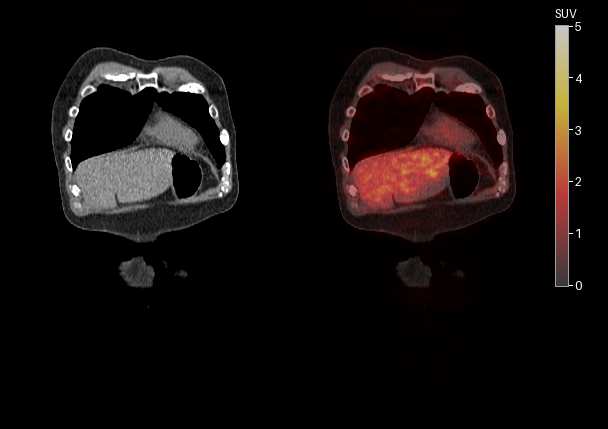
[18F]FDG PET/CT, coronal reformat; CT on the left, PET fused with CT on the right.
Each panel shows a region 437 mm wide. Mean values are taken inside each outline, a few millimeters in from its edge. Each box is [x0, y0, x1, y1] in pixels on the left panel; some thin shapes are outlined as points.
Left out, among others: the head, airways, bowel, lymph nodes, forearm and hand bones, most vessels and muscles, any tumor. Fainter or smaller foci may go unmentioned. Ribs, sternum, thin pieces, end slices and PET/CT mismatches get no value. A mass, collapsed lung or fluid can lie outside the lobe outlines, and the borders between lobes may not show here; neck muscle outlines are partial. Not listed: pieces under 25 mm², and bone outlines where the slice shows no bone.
The plane lies in the front part of the trunk.
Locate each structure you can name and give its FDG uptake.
[{"structure": "liver", "location": "[75, 148, 174, 207]", "uptake": "mean SUV 1.7"}, {"structure": "lower lobe of the right lung", "location": "[71, 159, 78, 168]"}, {"structure": "middle lobe of the right lung", "location": "[71, 101, 151, 160]", "uptake": "mean SUV 0.2"}, {"structure": "upper lobe of the left lung", "location": "outline 154,90 158,96 161,94 167,94 168,96 191,94 192,96 202,97 207,107 207,115 218,131 218,140 224,150 224,160 219,166 202,135 193,126 183,121 179,115 161,108 156,100", "uptake": "mean SUV 0.2"}, {"structure": "upper lobe of the right lung", "location": "[84, 88, 153, 104]", "uptake": "mean SUV 0.3"}, {"structure": "stomach with its contents", "location": "[171, 154, 201, 199]", "uptake": "mean SUV 0.3"}, {"structure": "right ventricle", "location": "[150, 114, 194, 149]", "uptake": "mean SUV 0.9"}, {"structure": "sternum", "location": "[137, 73, 156, 89]"}, {"structure": "right ribs", "location": "[81, 86, 92, 95] and [70, 107, 78, 117] and [65, 131, 71, 140] and [65, 157, 71, 171] and [70, 185, 79, 192]"}, {"structure": "left ribs", "location": "[211, 109, 216, 117] and [220, 131, 227, 143]"}]